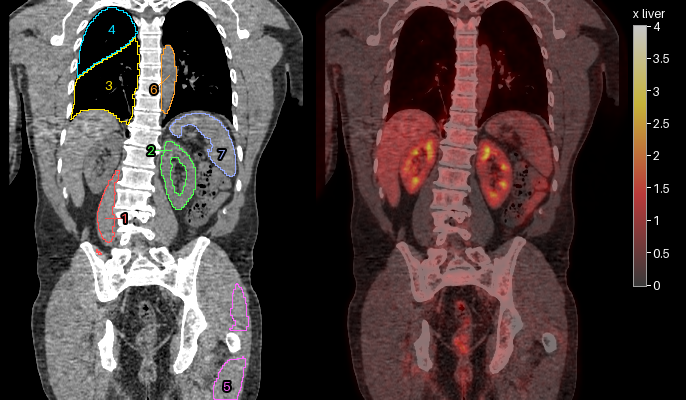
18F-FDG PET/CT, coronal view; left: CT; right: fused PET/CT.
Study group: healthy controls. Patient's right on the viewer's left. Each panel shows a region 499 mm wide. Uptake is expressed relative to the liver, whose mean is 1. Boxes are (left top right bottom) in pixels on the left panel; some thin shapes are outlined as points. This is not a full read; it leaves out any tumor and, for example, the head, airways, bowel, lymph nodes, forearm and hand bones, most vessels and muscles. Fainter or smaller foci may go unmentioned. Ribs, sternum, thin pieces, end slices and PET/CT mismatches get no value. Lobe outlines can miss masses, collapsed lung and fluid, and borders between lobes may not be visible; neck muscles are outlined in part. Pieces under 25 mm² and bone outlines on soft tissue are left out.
The plane lies in the back part of the trunk.
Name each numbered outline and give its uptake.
1: right iliopsoas muscle, about 0.2 x liver
2: left kidney, about 1.4 x liver
3: lower lobe of the right lung, about 0.3 x liver
4: upper lobe of the right lung, about 0.2 x liver
5: left gluteus maximus, about 0.3 x liver
6: aorta, about 0.7 x liver
7: spleen, about 0.7 x liver
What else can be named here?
Right kidney: (83 135 120 194); about 1.6 x liver
Liver: (62 111 117 207); mean uptake on this slice 1.0 times the whole liver's mean
Lower lobe of the left lung: (163 34 232 125); about 0.3 x liver
Upper lobe of the left lung: (163 3 226 68); about 0.2 x liver
Right gluteus maximus: (48 274 93 399); about 0.3 x liver
Left gluteus medius: (199 243 236 327); about 0.3 x liver
Right gluteus medius: (68 248 95 308); about 0.3 x liver
Left gluteus minimus: (204 306 212 314)
Left psoas muscle: (153 174 175 238); about 0.2 x liver
Left iliopsoas muscle: (179 243 191 254)
Left pelvic bone: (173 237 209 373); about 0.6 x liver
Right iliac bone: outline 84,242 91,245 93,252 103,262 107,275 107,285 114,298 107,301 101,301 98,298 96,286 94,285 92,265 86,253 80,247; about 0.5 x liver
Right pelvic bone: (98 321 115 371); about 0.3 x liver
Sacrum: (107 261 178 296); about 0.5 x liver
Left femur: (226 333 239 352); about 0.1 x liver
Left scapula: outline 221,0 233,0 231,6 237,15 238,27 240,29 246,29 248,34 243,39 240,39 237,33 235,13 227,3
Right scapula: outline 64,0 81,0 65,18 61,44 52,44 51,38 53,35 62,33 63,19 71,9 71,3; about 0.4 x liver
Vertebrae (parts of 15 levels): (127 0 147 11) and (149 0 168 11) and (140 18 160 33) and (140 35 159 49) and (140 50 160 63) and (139 66 160 80) and (136 81 160 94) and (134 95 160 110) and (129 111 159 128) and (124 127 159 148) and (124 147 157 167) and (118 167 153 189) and (115 189 150 210) and (116 211 149 225) and (118 224 134 231) and (140 230 153 239) and (121 233 128 244) and (150 246 172 264) and (104 249 129 272) and (132 256 152 267); about 0.7 x liver
Right ribs: (89 0 127 12) and (134 18 139 25) and (77 21 87 33) and (74 38 81 49) and (71 60 76 71) and (68 81 73 93) and (66 104 71 116) and (61 130 64 144) and (58 158 60 172) and (63 188 67 197)
Left ribs: (168 0 184 8) and (197 1 213 15) and (159 16 163 25) and (216 23 224 36) and (225 47 229 58) and (230 69 234 81) and (232 92 236 104) and (232 116 236 129) and (237 145 241 160) and (236 180 240 189) and (223 208 225 213)
On PET there is increased uptake at (166 147 173 159), (184 182 189 187) and (185 164 189 169), in or next to the left kidney (highest among them: up to 2.9 x liver). Increased uptake in or close to the right kidney lies at (96 149 101 154), (96 177 101 184) and (110 142 115 159); brightest of these: up to 2.9 x liver.